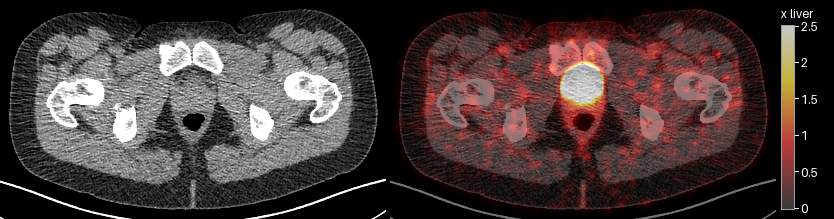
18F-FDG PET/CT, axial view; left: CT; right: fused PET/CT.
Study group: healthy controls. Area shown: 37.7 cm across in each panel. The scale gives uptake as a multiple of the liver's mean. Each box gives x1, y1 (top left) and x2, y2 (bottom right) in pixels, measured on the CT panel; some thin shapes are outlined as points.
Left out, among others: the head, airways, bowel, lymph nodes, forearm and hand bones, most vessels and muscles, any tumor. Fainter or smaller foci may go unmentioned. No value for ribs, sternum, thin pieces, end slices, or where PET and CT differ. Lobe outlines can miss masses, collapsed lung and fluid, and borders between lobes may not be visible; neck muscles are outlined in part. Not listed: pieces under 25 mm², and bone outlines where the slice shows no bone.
Pelvic level.
Outlined structures:
Urinary bladder: x1=190 y1=74 x2=195 y2=79
Left gluteus maximus: x1=210 y1=118 x2=346 y2=182; mean uptake 0.2 times the liver's
Right gluteus maximus: x1=39 y1=123 x2=175 y2=182; mean uptake 0.2 times the liver's
Left iliopsoas: x1=273 y1=51 x2=297 y2=70; mean uptake 0.3 times the liver's
Right iliopsoas: x1=84 y1=54 x2=111 y2=74; mean uptake 0.2 times the liver's
Left pubic bone: x1=193 y1=41 x2=222 y2=74; mean uptake 0.8 times the liver's
Left ischium: x1=249 y1=104 x2=272 y2=140; mean uptake 0.4 times the liver's
Right pubic bone: x1=160 y1=41 x2=189 y2=76; mean uptake 0.6 times the liver's
Right ischium: x1=113 y1=107 x2=135 y2=142; mean uptake 0.4 times the liver's
Left femur: x1=283 y1=71 x2=341 y2=121; mean uptake 0.3 times the liver's
Right femur: x1=46 y1=77 x2=105 y2=126; mean uptake 0.2 times the liver's
Increased uptake in or close to the urinary bladder lies at x1=171 y1=63 x2=212 y2=103; peak above 2.5 times the liver's mean, the top of the scale. The bladder's uptake reaches beyond its CT outline.